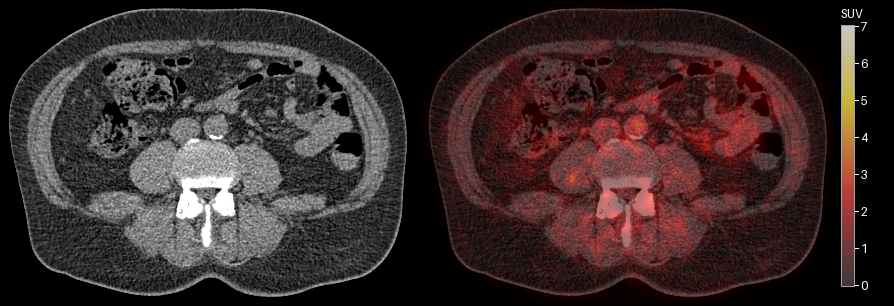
FDG PET/CT, transverse slice; CT on the left, PET fused with CT on the right.
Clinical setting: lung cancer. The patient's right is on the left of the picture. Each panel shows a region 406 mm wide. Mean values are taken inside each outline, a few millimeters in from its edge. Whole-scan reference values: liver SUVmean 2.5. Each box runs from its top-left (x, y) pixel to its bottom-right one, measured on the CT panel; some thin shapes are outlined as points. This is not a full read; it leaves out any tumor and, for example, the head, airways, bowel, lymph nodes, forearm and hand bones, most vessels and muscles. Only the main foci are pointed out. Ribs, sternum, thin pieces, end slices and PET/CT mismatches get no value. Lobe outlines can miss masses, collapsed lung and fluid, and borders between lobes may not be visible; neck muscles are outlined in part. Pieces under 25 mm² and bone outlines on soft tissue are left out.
The slice passes through the abdomen.
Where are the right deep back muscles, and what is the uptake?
At (130, 208) to (199, 262); SUVmean 1.2.
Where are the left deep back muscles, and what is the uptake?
At (216, 208) to (284, 262); SUVmean 1.2.
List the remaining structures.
Inferior vena cava: (170, 118) to (199, 139); SUVmean 1.6, below the liver
Left psoas: (239, 145) to (278, 193); SUVmean 1.2
Right psoas: (131, 142) to (175, 190); SUVmean 1.2
Aorta: (203, 115) to (227, 137); SUVmean 2.4, similar to the liver
Vertebrae (parts of two levels): (176, 175) to (233, 218) and (187, 202) to (201, 216) and (214, 202) to (226, 214) and (205, 205) to (209, 221) and (203, 223) to (209, 236) and (203, 235) to (209, 245); SUVmean 2.0